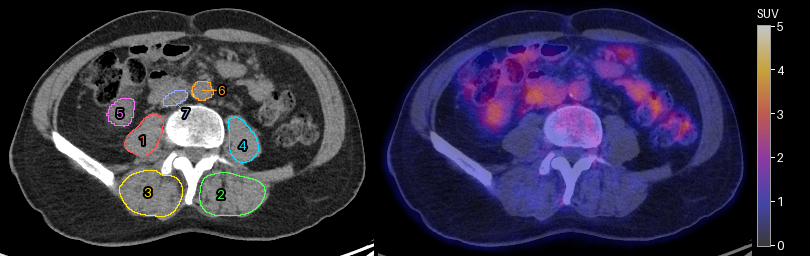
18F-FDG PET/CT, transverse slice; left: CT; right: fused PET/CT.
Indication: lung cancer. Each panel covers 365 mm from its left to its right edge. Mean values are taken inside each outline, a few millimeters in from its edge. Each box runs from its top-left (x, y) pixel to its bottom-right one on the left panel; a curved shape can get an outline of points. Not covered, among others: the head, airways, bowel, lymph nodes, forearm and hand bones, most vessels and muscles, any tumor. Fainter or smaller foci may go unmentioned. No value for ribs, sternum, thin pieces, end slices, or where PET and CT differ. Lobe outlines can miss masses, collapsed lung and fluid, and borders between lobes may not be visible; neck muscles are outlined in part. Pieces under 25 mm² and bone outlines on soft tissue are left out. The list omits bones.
Lower abdomen, at the iliac crests.
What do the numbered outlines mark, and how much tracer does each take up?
1: right psoas, SUVmean about 0.6
2: left deep back muscles, SUVmean about 0.7
3: right deep back muscles, SUVmean about 0.8
4: left psoas, SUVmean about 0.6
5: right kidney
6: aorta, SUVmean about 1.8
7: inferior vena cava, SUVmean about 2.2
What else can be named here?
Right gluteus medius: (70, 164) to (78, 171)